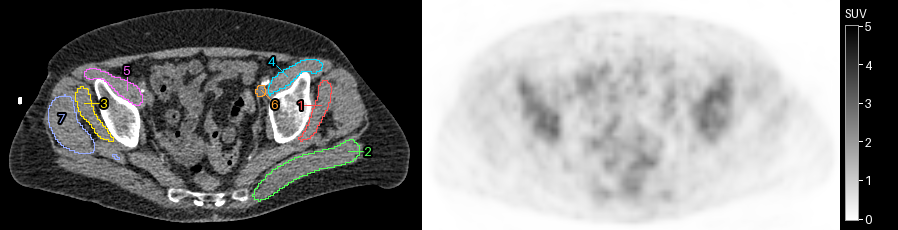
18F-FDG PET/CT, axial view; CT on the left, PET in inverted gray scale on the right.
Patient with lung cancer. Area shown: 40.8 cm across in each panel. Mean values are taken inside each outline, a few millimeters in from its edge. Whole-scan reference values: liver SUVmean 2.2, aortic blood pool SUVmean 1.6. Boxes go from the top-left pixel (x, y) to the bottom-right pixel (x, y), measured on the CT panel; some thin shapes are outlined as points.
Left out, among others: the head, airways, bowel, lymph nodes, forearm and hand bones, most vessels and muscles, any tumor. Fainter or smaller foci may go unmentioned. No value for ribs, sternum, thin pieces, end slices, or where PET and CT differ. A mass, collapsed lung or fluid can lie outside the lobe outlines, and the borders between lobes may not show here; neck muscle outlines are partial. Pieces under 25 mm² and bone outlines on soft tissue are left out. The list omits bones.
The slice passes through the pelvis.
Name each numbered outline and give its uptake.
1: left gluteus minimus, SUVmean 0.9
2: left gluteus maximus, SUVmean 0.6
3: right gluteus minimus, SUVmean 0.8
4: left iliopsoas, SUVmean 1.0
5: right iliopsoas, SUVmean 1.1
6: left external iliac or femoral vein
7: right gluteus medius, SUVmean 0.7
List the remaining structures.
Left external iliac or femoral artery: (261, 77) to (268, 84)
Right external iliac artery: (138, 80) to (145, 90)
Right external iliac vein: (145, 89) to (153, 104)
Right gluteus maximus: outline (64, 149) (147, 177) (164, 191) (167, 202) (160, 204) (103, 179) (68, 170) (60, 162); SUVmean 0.6
Left gluteus medius: (305, 85) to (361, 145); SUVmean 0.7